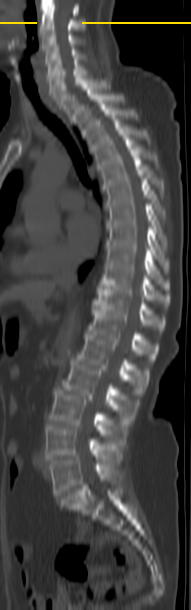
Sagittal CT along the spine; the yellow line, broken over the vertebra, marks the level of the next picture.
The line runs through the body of C2.
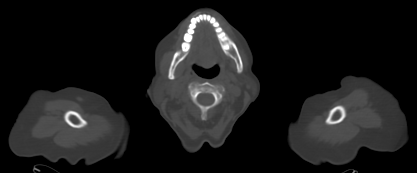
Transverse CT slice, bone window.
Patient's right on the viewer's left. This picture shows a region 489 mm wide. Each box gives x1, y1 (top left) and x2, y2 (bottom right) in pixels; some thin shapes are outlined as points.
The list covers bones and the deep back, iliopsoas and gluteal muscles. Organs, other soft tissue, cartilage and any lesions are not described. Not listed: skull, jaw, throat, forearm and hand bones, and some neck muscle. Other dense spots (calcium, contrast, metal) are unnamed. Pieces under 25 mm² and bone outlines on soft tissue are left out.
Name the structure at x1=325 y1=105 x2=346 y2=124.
Left humerus.
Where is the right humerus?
At x1=64 y1=111 x2=86 y2=128.
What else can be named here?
C2: x1=188 y1=82 x2=224 y2=119